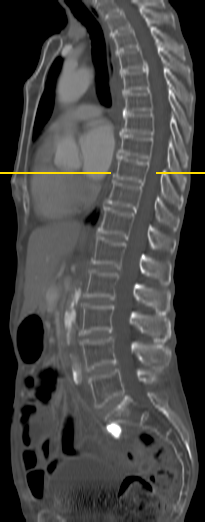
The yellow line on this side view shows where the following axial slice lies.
The slice is at T10.
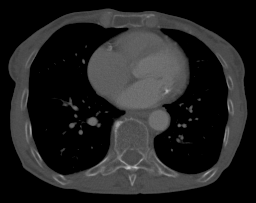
Axial CT, bone window.
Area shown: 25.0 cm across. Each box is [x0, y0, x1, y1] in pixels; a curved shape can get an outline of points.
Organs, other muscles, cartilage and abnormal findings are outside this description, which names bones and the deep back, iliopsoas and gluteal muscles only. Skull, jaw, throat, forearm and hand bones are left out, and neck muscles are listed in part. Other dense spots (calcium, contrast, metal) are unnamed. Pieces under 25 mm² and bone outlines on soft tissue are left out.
On this slice:
- Part of T9: [129, 174, 136, 184]
- T10 vertebra: [102, 119, 158, 175]
- Left 5th rib: [217, 56, 227, 67]
- Left 6th rib: [226, 77, 233, 88]
- Left 7th rib: [228, 100, 233, 115]
- Left 8th rib: [223, 128, 228, 145]
- Left 9th rib: [197, 168, 215, 181]
- Left 10th rib: [150, 152, 176, 176]
- Right 5th rib: [25, 51, 36, 67]
- Right 6th rib: [20, 89, 27, 108]
- Right 7th rib: [26, 122, 31, 142]
- Right 8th rib: [31, 149, 42, 167]
- Right 9th rib: [54, 176, 68, 184]
- Right 10th rib: [86, 155, 112, 175]
- Sternum: [113, 15, 144, 26]
- Left deep back muscles: [137, 174, 176, 190]
- Right deep back muscles: [88, 172, 127, 188]